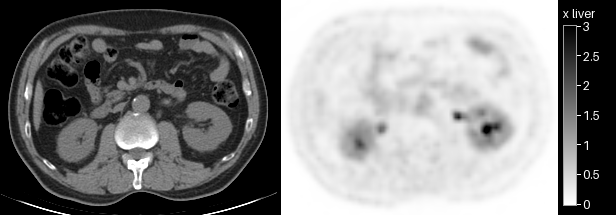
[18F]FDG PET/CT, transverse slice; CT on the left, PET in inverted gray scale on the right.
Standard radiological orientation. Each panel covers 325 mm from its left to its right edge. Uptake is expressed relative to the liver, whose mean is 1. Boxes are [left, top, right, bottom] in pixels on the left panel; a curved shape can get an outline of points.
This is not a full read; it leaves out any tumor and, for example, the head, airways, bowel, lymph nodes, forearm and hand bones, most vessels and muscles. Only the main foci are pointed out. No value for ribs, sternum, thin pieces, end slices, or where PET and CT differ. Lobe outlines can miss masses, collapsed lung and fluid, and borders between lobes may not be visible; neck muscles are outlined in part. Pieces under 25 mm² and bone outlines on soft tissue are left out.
Abdomen.
Structures:
Left kidney: [183, 101, 232, 150]; about 1.2 x liver
Right kidney: [57, 118, 96, 160]; about 1.1 x liver
Liver: [33, 81, 44, 130]
Pancreas: [106, 90, 123, 103]
Aorta: [132, 95, 149, 112]; about 0.9 x liver
IVC: [113, 103, 123, 112]
Left paraspinal muscles: [144, 161, 205, 189]; about 0.3 x liver
Right paraspinal muscles: [69, 164, 131, 191]; about 0.3 x liver
Left psoas muscle: [159, 123, 178, 152]; about 0.4 x liver
Right psoas muscle: [99, 126, 114, 156]; about 0.3 x liver
Vertebra: [117, 117, 157, 147] and [128, 159, 146, 188]
Right ribs: [25, 122, 29, 136] and [44, 160, 54, 168]
Left ribs: [246, 122, 251, 130] and [223, 154, 233, 160]
Increased uptake in or close to the left kidney lies at [174, 114, 179, 118] and [201, 124, 218, 135]; brightest of these: peak above the display maximum of 3 x liver. On PET there is increased uptake at [77, 141, 80, 146], in or next to the right kidney (up to 2.2 x liver).